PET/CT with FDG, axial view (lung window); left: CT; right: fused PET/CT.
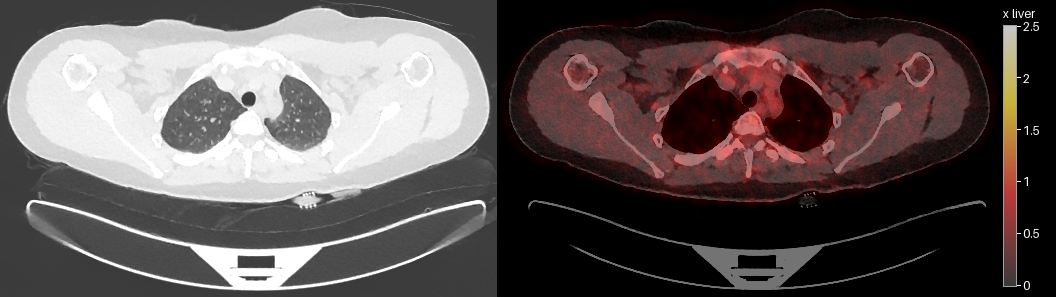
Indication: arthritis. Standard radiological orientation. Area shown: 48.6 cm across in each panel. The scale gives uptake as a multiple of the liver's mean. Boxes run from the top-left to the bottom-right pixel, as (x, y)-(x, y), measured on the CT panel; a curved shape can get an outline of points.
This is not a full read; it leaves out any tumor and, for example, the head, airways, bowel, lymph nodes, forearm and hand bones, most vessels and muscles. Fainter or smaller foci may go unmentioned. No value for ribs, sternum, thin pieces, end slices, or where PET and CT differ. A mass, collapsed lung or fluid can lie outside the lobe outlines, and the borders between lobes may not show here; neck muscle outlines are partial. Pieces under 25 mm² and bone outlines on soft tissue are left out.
The slice passes through the chest.
[{"structure": "left upper lobe", "location": "(265, 74)-(332, 153)", "uptake": "mean uptake 0.2 times the liver's"}, {"structure": "right upper lobe", "location": "(158, 74)-(244, 155)", "uptake": "mean uptake 0.2 times the liver's"}, {"structure": "left deep back muscles", "location": "(252, 154)-(280, 174)", "uptake": "mean uptake 0.3 times the liver's"}, {"structure": "right deep back muscles", "location": "(214, 152)-(243, 174)", "uptake": "mean uptake 0.3 times the liver's"}, {"structure": "left humerus", "location": "(402, 53)-(432, 86)", "uptake": "mean uptake 0.3 times the liver's"}, {"structure": "right humerus", "location": "(63, 54)-(94, 89)", "uptake": "mean uptake 0.4 times the liver's"}, {"structure": "left scapula", "location": "outline (393, 105) (398, 107) (397, 115) (381, 125) (375, 138) (360, 155) (348, 161) (336, 172) (336, 168) (345, 159) (357, 153) (370, 141) (378, 129) (382, 111)"}, {"structure": "right scapula", "location": "outline (93, 94) (97, 94) (111, 111) (117, 133) (148, 160) (160, 176) (156, 178) (152, 169) (93, 112) (89, 104)", "uptake": "mean uptake 0.4 times the liver's"}, {"structure": "sternum", "location": "(223, 48)-(273, 67)"}, {"structure": "vertebrae (parts of two levels)", "location": "(235, 113)-(263, 135) and (215, 136)-(243, 159) and (252, 139)-(277, 161) and (244, 159)-(249, 176)", "uptake": "mean uptake 0.9 times the liver's"}, {"structure": "right ribs", "location": "(184, 69)-(203, 88) and (154, 106)-(166, 120) and outline (229, 134) (231, 139) (226, 145) (214, 155) (196, 164) (181, 164) (174, 159) (175, 155) (202, 154) and (152, 135)-(162, 147)"}, {"structure": "left ribs", "location": "(292, 66)-(319, 94) and (332, 112)-(339, 127) and (321, 140)-(333, 153) and (266, 140)-(300, 162)"}]